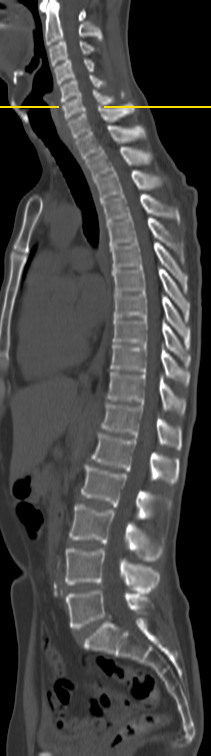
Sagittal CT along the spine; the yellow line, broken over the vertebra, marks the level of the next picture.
The slice is at C6.
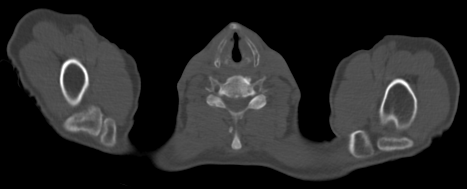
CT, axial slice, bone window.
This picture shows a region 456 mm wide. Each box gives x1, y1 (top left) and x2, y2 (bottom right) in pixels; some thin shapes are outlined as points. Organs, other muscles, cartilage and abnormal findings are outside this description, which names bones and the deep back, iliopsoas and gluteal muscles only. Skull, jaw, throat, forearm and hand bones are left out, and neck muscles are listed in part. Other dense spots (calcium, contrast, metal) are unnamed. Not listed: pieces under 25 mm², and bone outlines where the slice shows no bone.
Labeled structures:
- C6: x1=205 y1=76 x2=266 y2=97 and x1=207 y1=98 x2=224 y2=108 and x1=248 y1=103 x2=264 y2=108
- Part of C7: x1=248 y1=95 x2=266 y2=105 and x1=232 y1=135 x2=240 y2=148
- Left clavicle: x1=348 y1=130 x2=371 y2=156
- Right clavicle: x1=100 y1=118 x2=116 y2=145
- Left humerus: x1=378 y1=78 x2=417 y2=134
- Right humerus: x1=60 y1=57 x2=88 y2=110
- Left scapula: x1=377 y1=132 x2=412 y2=151
- Right scapula: x1=64 y1=105 x2=103 y2=135
- Left paraspinal muscles (part): x1=244 y1=116 x2=269 y2=143
- Right paraspinal muscles (part): x1=202 y1=116 x2=226 y2=140